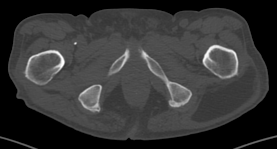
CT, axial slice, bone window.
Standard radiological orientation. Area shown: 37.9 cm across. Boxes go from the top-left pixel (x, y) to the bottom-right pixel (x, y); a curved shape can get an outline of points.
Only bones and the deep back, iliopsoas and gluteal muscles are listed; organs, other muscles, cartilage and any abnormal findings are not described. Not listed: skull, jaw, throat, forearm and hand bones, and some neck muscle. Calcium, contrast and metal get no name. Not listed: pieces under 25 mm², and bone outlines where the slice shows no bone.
The slice passes through the pelvis.
Labeled structures:
- Left inferior pubic (ischiopubic) ramus and ischium: outline (139, 46) (159, 64) (169, 81) (181, 84) (191, 92) (186, 103) (179, 107) (169, 105) (171, 94) (140, 57)
- Right ischium: (78, 84) to (102, 112)
- Right pubic bone: (108, 46) to (129, 75)
- Left femur: (202, 44) to (238, 79)
- Right femur: (23, 49) to (64, 85)
- Left gluteus maximus: (151, 112) to (195, 131)
- Right gluteus maximus: outline (28, 84) (49, 94) (57, 95) (81, 113) (96, 116) (94, 120) (112, 127) (113, 124) (120, 127) (114, 131) (104, 130) (74, 121) (46, 108) (30, 98) (26, 89) and (101, 115) to (122, 124)
- Left iliopsoas: (197, 38) to (210, 49)
- Right iliopsoas: (57, 42) to (71, 53)